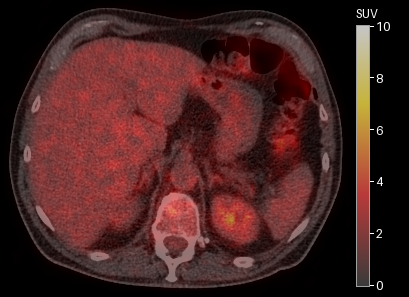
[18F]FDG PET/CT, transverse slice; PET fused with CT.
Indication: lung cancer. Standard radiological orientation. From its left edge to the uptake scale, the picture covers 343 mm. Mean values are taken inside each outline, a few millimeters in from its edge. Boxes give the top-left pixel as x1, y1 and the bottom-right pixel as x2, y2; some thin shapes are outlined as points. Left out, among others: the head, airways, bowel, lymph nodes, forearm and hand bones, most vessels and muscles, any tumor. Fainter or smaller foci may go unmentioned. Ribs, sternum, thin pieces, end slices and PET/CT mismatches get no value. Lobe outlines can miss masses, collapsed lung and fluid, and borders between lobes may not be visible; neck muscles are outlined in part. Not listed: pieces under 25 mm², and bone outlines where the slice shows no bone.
Abdominal level.
| Structure | Location | Uptake |
|---|---|---|
| left adrenal gland | x1=206 y1=169 x2=223 y2=186 | - |
| right adrenal gland | x1=138 y1=161 x2=151 y2=186 | - |
| left kidney | x1=210 y1=195 x2=259 y2=243 | SUVmean about 3.3 |
| right kidney | x1=114 y1=196 x2=143 y2=229 | - |
| liver | x1=30 y1=38 x2=203 y2=245 | SUVmean about 2.2 |
| pancreas | x1=229 y1=169 x2=246 y2=183 | - |
| spleen | x1=261 y1=166 x2=313 y2=238 | SUVmean about 1.9 |
| stomach | x1=194 y1=75 x2=262 y2=160 | SUVmean about 1.9 |
| aorta | x1=170 y1=162 x2=197 y2=189 | SUVmean about 2.0 |
| inferior vena cava | x1=144 y1=144 x2=157 y2=157 | - |
| portal and splenic vein | x1=127 y1=106 x2=133 y2=111 | - |
| left deep back muscles | x1=180 y1=258 x2=234 y2=278 | SUVmean about 0.6 |
| right deep back muscles | x1=109 y1=250 x2=165 y2=275 | SUVmean about 0.6 |
| vertebrae (parts of two levels) | x1=152 y1=192 x2=200 y2=254 and x1=158 y1=254 x2=190 y2=280 | SUVmean about 2.8 |
| right ribs | x1=32 y1=95 x2=39 y2=111 and x1=24 y1=146 x2=29 y2=160 and x1=37 y1=206 x2=52 y2=229 and x1=89 y1=253 x2=106 y2=258 | - |
| left ribs | x1=320 y1=104 x2=326 y2=118 and x1=323 y1=153 x2=328 y2=169 and x1=289 y1=218 x2=308 y2=240 and x1=199 y1=237 x2=204 y2=244 and x1=234 y1=258 x2=253 y2=266 | - |
On PET there is increased uptake at x1=219 y1=208 x2=234 y2=227, in or next to the left kidney (peak SUV 6.0 in this picture).